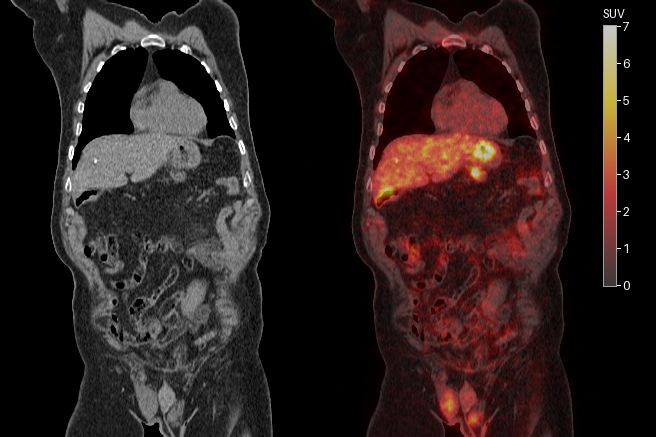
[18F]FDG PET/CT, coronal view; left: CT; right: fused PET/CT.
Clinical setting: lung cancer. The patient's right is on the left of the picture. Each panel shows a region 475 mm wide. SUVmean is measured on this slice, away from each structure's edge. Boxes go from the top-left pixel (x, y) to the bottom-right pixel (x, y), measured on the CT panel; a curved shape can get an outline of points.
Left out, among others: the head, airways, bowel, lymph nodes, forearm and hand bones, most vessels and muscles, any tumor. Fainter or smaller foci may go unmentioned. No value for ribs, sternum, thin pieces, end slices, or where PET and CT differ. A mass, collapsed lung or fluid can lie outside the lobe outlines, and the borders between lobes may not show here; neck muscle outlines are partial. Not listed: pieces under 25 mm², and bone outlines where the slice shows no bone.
The plane lies in the front part of the trunk.
[{"structure": "liver", "location": "(72, 133) to (183, 198)", "uptake": "SUVmean 3.1 away from the focus"}, {"structure": "left lower lobe", "location": "(227, 131) to (233, 136)"}, {"structure": "right lower lobe", "location": "outline (79, 141) (88, 142) (84, 143) (80, 151) (76, 154) (78, 158) (76, 159) (75, 166) (73, 166) (74, 150) (76, 149)"}, {"structure": "right middle lobe", "location": "(79, 92) to (133, 140)", "uptake": "SUVmean 0.4"}, {"structure": "left upper lobe", "location": "outline (159, 51) (178, 51) (190, 56) (200, 64) (214, 83) (217, 95) (223, 105) (228, 127) (231, 129) (230, 132) (226, 134) (222, 132) (221, 134) (210, 136) (207, 130) (208, 118) (203, 105) (197, 98) (180, 89) (172, 80) (166, 80) (161, 76) (158, 66) (154, 63) (154, 54)", "uptake": "SUVmean 0.5"}, {"structure": "right upper lobe", "location": "(86, 49) to (146, 100)", "uptake": "SUVmean 0.4"}, {"structure": "stomach", "location": "(171, 139) to (200, 168)", "uptake": "SUVmean 4.3; within 1 cm of its outline or inside it: peak above SUV 7, the top of the scale"}, {"structure": "myocardium", "location": "(170, 98) to (206, 134)", "uptake": "SUVmean 1.5"}, {"structure": "right atrium", "location": "(129, 90) to (142, 125)", "uptake": "SUVmean 1.6"}, {"structure": "left ventricle", "location": "(178, 103) to (201, 130)", "uptake": "SUVmean 1.6"}, {"structure": "right ventricle", "location": "(140, 81) to (184, 134)", "uptake": "SUVmean 1.5"}, {"structure": "portal and splenic vein", "location": "(127, 169) to (131, 172)"}, {"structure": "sternum", "location": "(141, 34) to (163, 46)"}, {"structure": "right ribs", "location": "(112, 47) to (125, 53) and (97, 62) to (103, 70) and (84, 83) to (90, 91) and (77, 103) to (83, 112) and (77, 124) to (81, 134) and (68, 146) to (73, 160) and (65, 176) to (70, 190)"}, {"structure": "left ribs", "location": "(181, 45) to (189, 53) and (201, 62) to (208, 72) and (215, 81) to (220, 91) and (224, 99) to (228, 110) and (229, 118) to (235, 128) and (239, 141) to (244, 155) and (244, 171) to (249, 185)"}]
Focal uptake at the edge of the liver, at (79, 188) to (91, 196): peak SUV 6.0 in this picture.